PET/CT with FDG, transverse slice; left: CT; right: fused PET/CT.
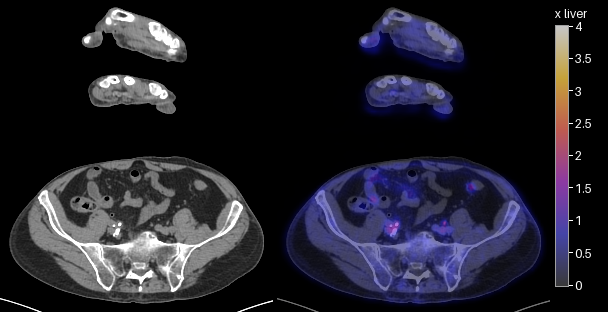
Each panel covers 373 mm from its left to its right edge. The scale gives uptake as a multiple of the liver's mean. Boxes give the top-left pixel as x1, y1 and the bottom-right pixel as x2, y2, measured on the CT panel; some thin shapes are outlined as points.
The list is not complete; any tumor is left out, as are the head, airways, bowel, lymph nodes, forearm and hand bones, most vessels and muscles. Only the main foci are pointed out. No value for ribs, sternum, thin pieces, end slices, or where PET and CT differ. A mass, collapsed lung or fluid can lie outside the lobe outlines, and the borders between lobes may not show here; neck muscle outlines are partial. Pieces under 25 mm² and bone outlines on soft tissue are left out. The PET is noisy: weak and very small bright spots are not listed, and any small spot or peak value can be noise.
Pelvis.
The left iliac artery is at x1=169 y1=226 x2=174 y2=231. Right iliac artery at x1=109 y1=220 x2=117 y2=226. Left iliac vein at x1=156 y1=225 x2=169 y2=234. Right iliac vein at x1=108 y1=226 x2=115 y2=234. The left deep back muscles are at x1=145 y1=277 x2=166 y2=292, mean uptake 0.4 times the liver's. Right deep back muscles x1=116 y1=278 x2=135 y2=292: mean uptake 0.6 times the liver's. Left gluteus maximus at x1=184 y1=272 x2=202 y2=285. Right gluteus maximus outline 54,259 62,260 85,272 98,287 93,289 80,283 60,269: mean uptake 0.3 times the liver's. Left gluteus medius outline 241,218 246,221 242,238 219,257 197,270 187,272 187,265 192,254 204,245 227,235: mean uptake 0.3 times the liver's. Right gluteus medius outline 32,213 39,216 41,223 54,237 83,255 90,264 91,270 81,268 62,255 39,246 33,240 29,228 29,217: mean uptake 0.4 times the liver's. The right gluteus minimus is at x1=39 y1=206 x2=56 y2=235. Left iliopsoas x1=172 y1=204 x2=228 y2=241: mean uptake 0.4 times the liver's. The right iliopsoas is at x1=54 y1=202 x2=109 y2=241, mean uptake 0.4 times the liver's. Left ilium outline 234,199 242,205 235,224 224,234 202,243 190,252 183,265 182,280 175,291 171,291 167,270 180,252 179,243 195,244 214,236 225,225: mean uptake 0.6 times the liver's. Right ilium outline 45,190 63,229 80,242 95,242 100,245 101,258 113,275 113,283 109,289 104,288 98,282 96,271 86,254 74,242 59,235 52,226 50,217 39,200 40,194: mean uptake 0.5 times the liver's. Sacrum, x1=101 y1=232 x2=178 y2=283, mean uptake 0.5 times the liver's.